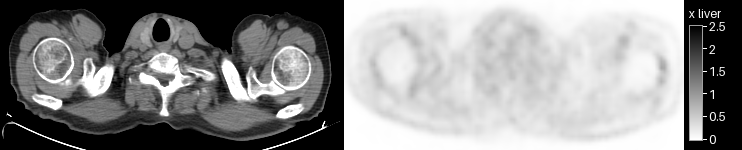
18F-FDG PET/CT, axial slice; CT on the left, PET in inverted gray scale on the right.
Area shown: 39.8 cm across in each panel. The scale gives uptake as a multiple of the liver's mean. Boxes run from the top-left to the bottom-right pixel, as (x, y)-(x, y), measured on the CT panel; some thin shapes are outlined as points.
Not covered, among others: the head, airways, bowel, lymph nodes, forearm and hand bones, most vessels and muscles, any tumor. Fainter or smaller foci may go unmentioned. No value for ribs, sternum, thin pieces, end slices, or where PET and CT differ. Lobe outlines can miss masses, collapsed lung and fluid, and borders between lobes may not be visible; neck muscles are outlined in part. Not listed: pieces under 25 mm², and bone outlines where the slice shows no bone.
Level of the thoracic inlet.
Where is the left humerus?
At (271, 46)-(310, 91).
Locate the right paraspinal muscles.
At (134, 86)-(156, 108).
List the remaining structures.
Left rib: (189, 68)-(214, 79)
Left lobe of the thyroid: (174, 28)-(179, 41)
Vertebrae (parts of two levels): (132, 53)-(177, 72) and outline (176, 66) (182, 75) (194, 77) (194, 81) (178, 87) (169, 95) (167, 115) (161, 115) (161, 90) (153, 83) (131, 83) (129, 78) (137, 79) (144, 74) (166, 87) (175, 78) (169, 71)
Right lobe of the thyroid: (141, 27)-(151, 46)
Left scapula: (247, 74)-(285, 100) and (277, 104)-(302, 118)
Right humerus: (33, 38)-(73, 84)
Right clavicle: (87, 66)-(112, 95)
Left paraspinal muscles: (172, 90)-(194, 112)
Right scapula: outline (87, 60) (94, 68) (92, 82) (87, 91) (79, 86) (68, 88) (58, 84) (69, 76) (74, 82) (79, 80) (84, 74) and (34, 94)-(61, 108)
Left clavicle: (222, 60)-(249, 99)